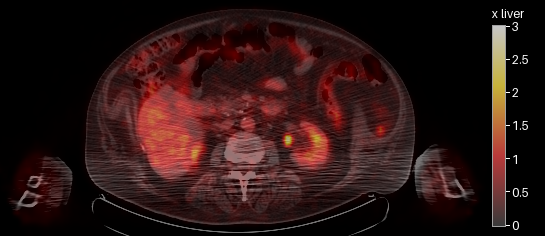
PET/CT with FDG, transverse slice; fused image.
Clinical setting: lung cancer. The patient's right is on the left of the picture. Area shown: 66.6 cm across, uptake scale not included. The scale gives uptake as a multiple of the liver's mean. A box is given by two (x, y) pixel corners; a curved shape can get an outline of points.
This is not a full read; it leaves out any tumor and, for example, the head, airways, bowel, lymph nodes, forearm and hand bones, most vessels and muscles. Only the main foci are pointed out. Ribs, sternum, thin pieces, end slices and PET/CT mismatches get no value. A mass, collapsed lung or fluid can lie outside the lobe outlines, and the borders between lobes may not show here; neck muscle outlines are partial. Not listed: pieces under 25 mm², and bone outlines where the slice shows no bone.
The slice passes through the abdomen.
Anatomy and uptake:
- Left kidney: (290, 121)-(327, 165); about 1.3 x liver
- Liver: (137, 85)-(202, 178); mean uptake on this slice 1.0 times the whole liver's mean
- Pancreas: (219, 96)-(240, 112); about 0.5 x liver
- Aorta: (240, 117)-(255, 129); about 0.9 x liver
- IVC: (221, 119)-(233, 128)
- Left paraspinal muscles: (249, 175)-(297, 210); about 0.2 x liver
- Right paraspinal muscles: (193, 178)-(239, 211); about 0.2 x liver
- Left psoas muscle: (266, 141)-(277, 165); about 0.2 x liver
- Right psoas muscle: (210, 144)-(222, 166); about 0.3 x liver
- Vertebra: (225, 138)-(261, 162) and outline (232, 171) (239, 172) (242, 176) (248, 172) (253, 172) (255, 175) (247, 180) (244, 200) (242, 199) (243, 193) (239, 184) (240, 180) (232, 176)
On PET there is increased uptake at (286, 136)-(290, 143), in or next to the left kidney (up to 2.6 x liver).